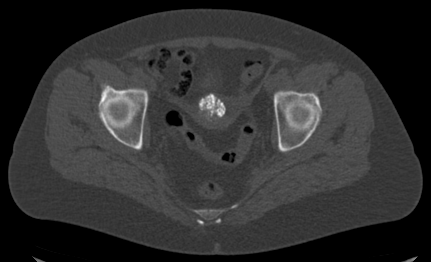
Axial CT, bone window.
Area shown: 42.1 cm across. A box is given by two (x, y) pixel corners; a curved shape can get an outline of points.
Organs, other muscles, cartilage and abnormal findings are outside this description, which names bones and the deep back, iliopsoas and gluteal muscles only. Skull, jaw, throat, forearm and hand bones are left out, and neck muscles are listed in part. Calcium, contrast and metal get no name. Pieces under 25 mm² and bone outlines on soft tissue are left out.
The slice passes through the pelvis.
The left ilium and acetabulum are at (273, 90)-(322, 152). Right ilium and acetabulum: (98, 84)-(148, 149). The sacrum is at (193, 210)-(225, 224). The left gluteus maximus is at outline (360, 150) (365, 153) (366, 165) (360, 177) (306, 193) (257, 218) (235, 218) (238, 208) (258, 191) (298, 165) (314, 164). Right gluteus maximus at outline (52, 141) (70, 150) (94, 151) (134, 168) (182, 208) (185, 220) (175, 220) (111, 187) (67, 177) (53, 163). Left gluteus medius: (321, 87)-(368, 155). Right gluteus medius at (47, 84)-(88, 149). The left gluteus minimus is at outline (334, 87) (342, 88) (339, 123) (322, 143) (307, 149) (323, 123) (330, 91). Right gluteus minimus: outline (81, 85) (85, 87) (89, 107) (112, 137) (111, 141) (93, 132) (73, 110) (76, 91). Left iliopsoas: (281, 65)-(327, 89). Right iliopsoas at (92, 62)-(142, 87).